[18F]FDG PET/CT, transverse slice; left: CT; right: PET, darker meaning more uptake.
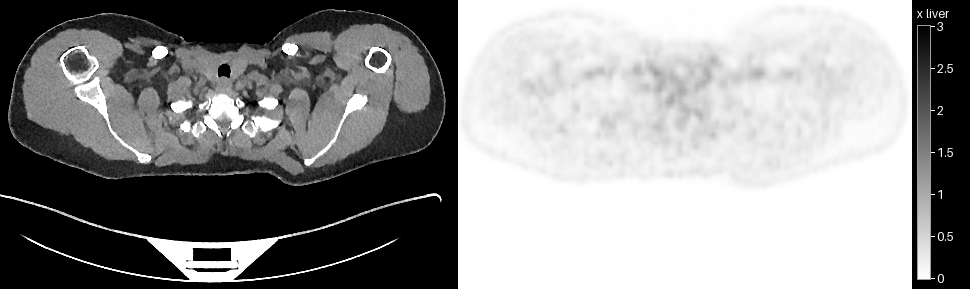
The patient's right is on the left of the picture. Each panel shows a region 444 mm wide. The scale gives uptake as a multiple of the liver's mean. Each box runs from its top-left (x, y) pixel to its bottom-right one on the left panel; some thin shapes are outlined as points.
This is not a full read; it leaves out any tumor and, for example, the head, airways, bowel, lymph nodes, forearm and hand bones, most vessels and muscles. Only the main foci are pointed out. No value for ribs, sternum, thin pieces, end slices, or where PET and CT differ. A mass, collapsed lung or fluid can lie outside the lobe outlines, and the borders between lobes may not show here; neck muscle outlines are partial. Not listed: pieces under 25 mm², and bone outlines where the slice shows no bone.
The slice passes through the thoracic inlet.
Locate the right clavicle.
At (154, 45) to (168, 57).
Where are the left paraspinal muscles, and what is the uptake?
At (228, 130) to (256, 152); about 0.4 x liver.
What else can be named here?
Left humerus: (366, 46) to (391, 73); about 0.2 x liver
Vertebrae (parts of two levels): (208, 95) to (238, 117) and (205, 116) to (215, 123) and (233, 116) to (243, 122) and (225, 119) to (243, 137) and (193, 121) to (204, 135) and (244, 121) to (256, 135) and (205, 123) to (223, 139); about 0.6 x liver
Right paraspinal muscles: (190, 132) to (218, 152); about 0.4 x liver
Right lobe of the thyroid: (203, 60) to (222, 79)
Left scapula: outline (355, 95) (365, 97) (365, 105) (345, 118) (331, 147) (313, 163) (307, 165) (306, 160) (320, 154) (334, 139) (346, 113) (347, 103)
Right scapula: outline (92, 77) (98, 77) (111, 130) (129, 148) (147, 155) (145, 162) (140, 162) (123, 147) (109, 130) (105, 118) (77, 96) (76, 86); about 0.4 x liver
Right ribs: (202, 100) to (210, 107) and (170, 101) to (192, 112) and (176, 120) to (193, 130)
Left clavicle: (281, 43) to (297, 54)
Right humerus: (60, 46) to (96, 84); about 0.2 x liver
Left ribs: (257, 97) to (277, 109) and (237, 98) to (243, 106) and (249, 116) to (282, 129)
Left lobe of the thyroid: (223, 60) to (245, 79)